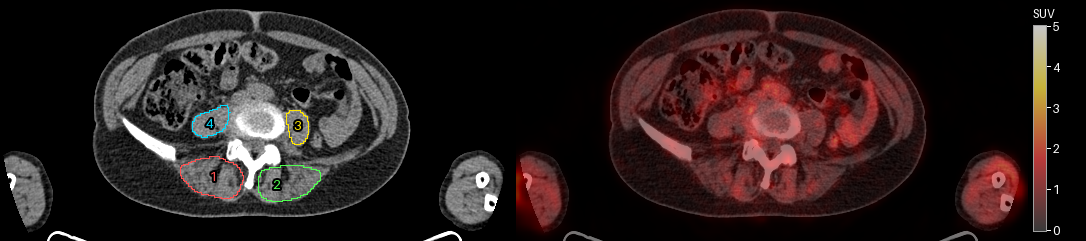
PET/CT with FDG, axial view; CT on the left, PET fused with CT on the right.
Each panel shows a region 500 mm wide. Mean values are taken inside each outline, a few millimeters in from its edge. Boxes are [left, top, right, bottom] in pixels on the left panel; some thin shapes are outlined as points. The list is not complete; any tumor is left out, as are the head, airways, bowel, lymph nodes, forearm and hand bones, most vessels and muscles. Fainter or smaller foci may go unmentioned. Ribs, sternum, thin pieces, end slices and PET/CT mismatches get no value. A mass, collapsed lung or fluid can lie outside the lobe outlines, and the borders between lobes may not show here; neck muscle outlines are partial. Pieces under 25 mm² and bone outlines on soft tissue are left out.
Lower abdomen, at the iliac crests.
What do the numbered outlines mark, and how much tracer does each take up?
1: right deep back muscles, SUVmean about 0.8
2: left deep back muscles, SUVmean about 0.8
3: left psoas, SUVmean about 0.8
4: right psoas, SUVmean about 1.0
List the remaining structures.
Right ilium: outline 121,116 146,135 173,147 174,160 166,160 153,149 147,148 126,128; SUVmean about 1.1
Vertebrae (parts of two levels): [251, 112, 283, 137] and [226, 138, 240, 158] and outline 240,145 252,161 259,159 268,150 271,153 271,163 264,163 254,170 253,184 250,188 244,184 248,180 248,165 237,155 234,157 and [266, 145, 279, 163]